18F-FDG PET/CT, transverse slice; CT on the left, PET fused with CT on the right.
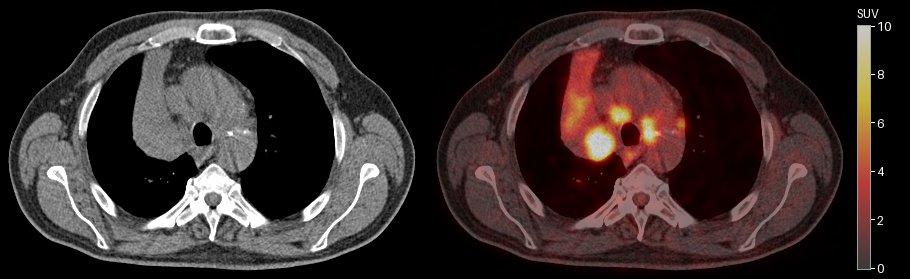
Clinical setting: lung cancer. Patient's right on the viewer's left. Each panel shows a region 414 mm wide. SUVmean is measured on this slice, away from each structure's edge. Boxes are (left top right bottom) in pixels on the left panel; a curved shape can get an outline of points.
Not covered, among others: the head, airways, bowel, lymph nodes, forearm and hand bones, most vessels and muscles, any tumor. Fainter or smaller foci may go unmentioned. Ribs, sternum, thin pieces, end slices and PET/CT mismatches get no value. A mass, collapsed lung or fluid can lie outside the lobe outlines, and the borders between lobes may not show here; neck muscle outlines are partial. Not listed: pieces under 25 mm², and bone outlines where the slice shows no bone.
Chest.
[{"structure": "left lower lobe", "location": "(240 171 312 216)", "uptake": "SUVmean about 0.6"}, {"structure": "right lower lobe", "location": "(88 138 185 216)", "uptake": "SUVmean about 0.6"}, {"structure": "left upper lobe", "location": "(210 41 333 197)", "uptake": "SUVmean about 0.6"}, {"structure": "right upper lobe", "location": "(88 57 139 141) and (168 154 196 181)", "uptake": "SUVmean about 0.5"}, {"structure": "aorta", "location": "(186 68 256 170)", "uptake": "SUVmean about 1.9 away from the focus"}, {"structure": "left deep back muscles", "location": "(219 219 252 242)", "uptake": "SUVmean about 1.0"}, {"structure": "right deep back muscles", "location": "(177 217 207 241)", "uptake": "SUVmean about 1.0"}, {"structure": "left scapula", "location": "outline 367,163 374,164 378,173 363,183 352,208 328,232 326,245 314,249 327,229 353,202 360,183 361,169", "uptake": "SUVmean about 1.2"}, {"structure": "right scapula", "location": "outline 53,166 63,168 75,207 97,231 105,244 104,247 98,245 93,229 75,212 65,187 48,176 47,171", "uptake": "SUVmean about 1.1"}, {"structure": "sternum", "location": "(196 23 234 43)"}, {"structure": "vertebrae (parts of two levels)", "location": "(194 165 233 192) and outline 200,193 203,193 202,199 206,209 201,209 193,218 183,224 177,224 177,217 183,211 188,210 192,202 197,201 and outline 220,193 225,194 227,199 245,213 248,217 246,226 228,213 224,213 223,210 217,209 223,199 and (200 210 220 239)", "uptake": "SUVmean about 1.3"}, {"structure": "right ribs", "location": "(143 38 152 50) and outline 97,85 99,85 98,96 88,115 87,127 80,134 80,115 83,106 86,98 and outline 190,180 195,195 175,217 173,225 148,228 148,222 165,214 183,198 and (93 185 115 216)"}, {"structure": "left ribs", "location": "(271 37 304 64) and (334 118 344 162) and outline 235,185 239,187 239,192 245,201 265,218 268,224 251,225 250,216 231,196 231,189 and (303 194 329 221)"}]
Increased uptake in the chest, right of the midline, next to the right upper lobe covers (134 52 205 163) (peak over SUV 10, where the scale ends). A focus of increased uptake lies at the edge of the aorta, at (211 116 230 145); peak over SUV 10, where the scale ends. There is a focus of increased uptake in the chest, left of the midline, next to the left upper lobe and the aorta (peak SUV 6.1 in this picture), at (249 118 258 130). Focal uptake in the chest, near the midline, next to the right upper lobe, at (195 149 208 161): peak SUV 6.1 in this picture.